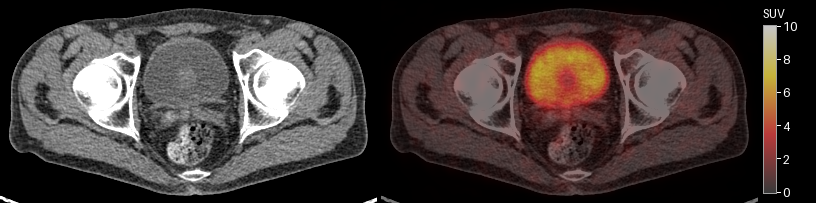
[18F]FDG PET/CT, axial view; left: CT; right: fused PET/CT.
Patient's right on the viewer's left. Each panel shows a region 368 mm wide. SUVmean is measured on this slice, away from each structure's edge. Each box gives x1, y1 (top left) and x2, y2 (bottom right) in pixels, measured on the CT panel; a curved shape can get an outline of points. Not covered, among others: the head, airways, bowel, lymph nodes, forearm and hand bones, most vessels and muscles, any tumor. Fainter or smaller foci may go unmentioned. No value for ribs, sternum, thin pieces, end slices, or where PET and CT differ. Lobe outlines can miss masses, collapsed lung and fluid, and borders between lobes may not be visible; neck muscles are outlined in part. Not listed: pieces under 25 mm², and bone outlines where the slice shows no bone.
Pelvic level.
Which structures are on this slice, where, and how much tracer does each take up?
On this slice:
- Urinary bladder: x1=143 y1=37 x2=228 y2=105; peak SUV 6.9 in this picture
- Left external iliac or femoral artery: x1=251 y1=32 x2=260 y2=40
- Right external iliac or femoral artery: x1=114 y1=33 x2=124 y2=43
- Left external iliac or femoral vein: x1=237 y1=36 x2=251 y2=52
- Right external iliac or femoral vein: x1=123 y1=38 x2=134 y2=51
- Left gluteus maximus: x1=220 y1=121 x2=347 y2=178; SUVmean 0.6
- Right gluteus maximus: outline 34,121 83,130 130,147 150,159 167,178 164,181 151,180 110,161 49,148 31,134 31,122; SUVmean 0.6
- Left gluteus medius: x1=320 y1=69 x2=347 y2=123; SUVmean 0.6
- Right gluteus medius: x1=20 y1=61 x2=50 y2=120; SUVmean 0.6
- Left gluteus minimus: x1=300 y1=58 x2=328 y2=114; SUVmean 0.8
- Right gluteus minimus: x1=46 y1=78 x2=80 y2=117; SUVmean 0.7
- Left iliopsoas: x1=257 y1=29 x2=299 y2=54; SUVmean 0.8
- Right iliopsoas: x1=75 y1=29 x2=116 y2=54; SUVmean 0.6
- Left hip bone around the acetabulum: x1=232 y1=49 x2=287 y2=140; SUVmean 0.6
- Right hip bone around the acetabulum: x1=89 y1=53 x2=139 y2=138; SUVmean 0.5
- Coccyx or lowest sacrum: x1=180 y1=169 x2=208 y2=180
- Left femur: x1=253 y1=59 x2=305 y2=109; SUVmean 0.3
- Right femur: x1=72 y1=63 x2=121 y2=110; SUVmean 0.4